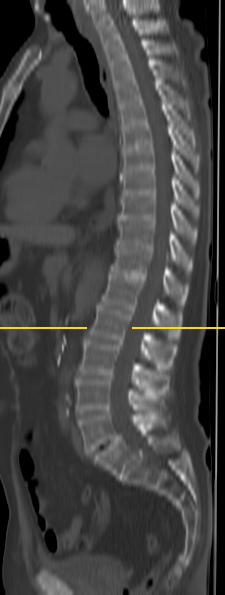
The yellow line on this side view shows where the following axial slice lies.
The slice is at L2.
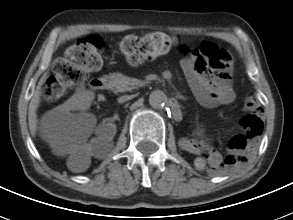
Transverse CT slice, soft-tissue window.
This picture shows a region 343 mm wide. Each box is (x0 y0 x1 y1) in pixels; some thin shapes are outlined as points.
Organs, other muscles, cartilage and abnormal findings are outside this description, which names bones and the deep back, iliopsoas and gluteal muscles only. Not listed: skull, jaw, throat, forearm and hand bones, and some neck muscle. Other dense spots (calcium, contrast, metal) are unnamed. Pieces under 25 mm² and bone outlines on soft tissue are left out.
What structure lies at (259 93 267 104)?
Left 10th rib.
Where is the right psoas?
At (119 134 124 146).
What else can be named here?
Part of L1: (137 157 150 186) and (149 157 154 163)
Left 11th rib: (260 137 267 153)
Left psoas: (170 136 172 145)
Right 10th rib: (25 84 32 99)
Left deep back muscles: (153 164 204 196)
Right 11th rib: (27 138 38 159)
Left 12th rib: (211 177 226 182)
Left 9th rib: (249 70 258 79)
Right 12th rib: (73 177 87 182)
Right deep back muscles: (90 164 139 194)
L2 vertebra: outline 143,111 154,112 162,119 164,149 177,161 166,158 163,170 160,170 156,158 151,156 160,147 151,140 142,139 134,145 140,154 131,168 128,168 128,159 125,156 113,158 128,148 132,118